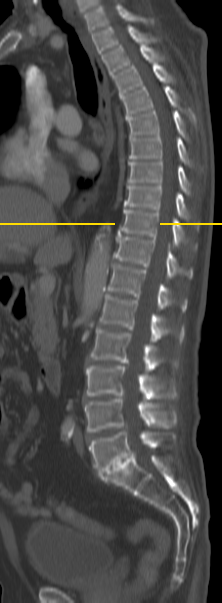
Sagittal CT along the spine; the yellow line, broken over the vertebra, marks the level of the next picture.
The line runs through the body of T10.
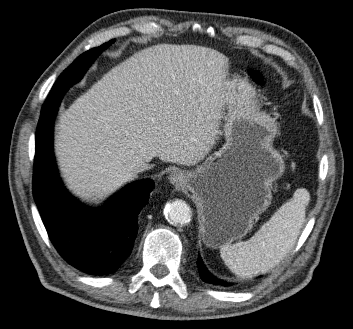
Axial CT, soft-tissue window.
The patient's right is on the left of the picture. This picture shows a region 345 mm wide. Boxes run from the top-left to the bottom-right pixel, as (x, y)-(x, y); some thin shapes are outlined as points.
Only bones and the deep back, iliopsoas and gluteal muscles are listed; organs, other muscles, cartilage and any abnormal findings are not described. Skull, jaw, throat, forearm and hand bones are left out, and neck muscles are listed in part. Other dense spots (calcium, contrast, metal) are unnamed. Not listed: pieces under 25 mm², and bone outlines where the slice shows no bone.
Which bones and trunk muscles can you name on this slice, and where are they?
Labeled structures:
Part of T9: (150, 293)-(159, 307)
T10: (129, 230)-(186, 298)
Left rib 7: (314, 97)-(322, 124)
Left rib 8: (320, 156)-(326, 179)
Left rib 9: (295, 220)-(313, 250)
Left rib 10: (208, 291)-(249, 301)
Right rib 7: (40, 77)-(54, 99)
Right rib 8: (29, 134)-(34, 159)
Right rib 9: (32, 206)-(49, 247)
Right rib 10: (81, 277)-(112, 285)
Left paraspinal muscles: (161, 290)-(211, 310)
Right paraspinal muscles: (109, 285)-(151, 304)